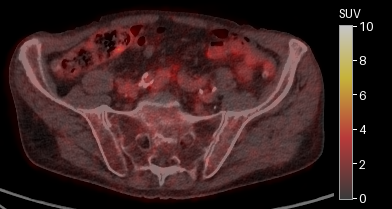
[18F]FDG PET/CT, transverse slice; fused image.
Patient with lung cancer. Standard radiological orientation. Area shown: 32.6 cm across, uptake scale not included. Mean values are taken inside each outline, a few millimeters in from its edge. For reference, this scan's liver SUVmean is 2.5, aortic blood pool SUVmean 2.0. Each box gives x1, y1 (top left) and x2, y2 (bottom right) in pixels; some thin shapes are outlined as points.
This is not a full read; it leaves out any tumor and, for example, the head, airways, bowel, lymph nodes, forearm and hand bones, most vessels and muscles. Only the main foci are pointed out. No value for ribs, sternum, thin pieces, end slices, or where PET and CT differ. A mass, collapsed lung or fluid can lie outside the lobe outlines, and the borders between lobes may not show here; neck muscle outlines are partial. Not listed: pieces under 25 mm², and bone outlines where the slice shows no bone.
Pelvis.
| Structure | Location | Uptake |
|---|---|---|
| left iliac artery | x1=212 y1=86 x2=216 y2=92 | - |
| right iliac artery | x1=141 y1=72 x2=152 y2=85 | - |
| left iliac vein | x1=202 y1=93 x2=216 y2=102 | - |
| right iliac vein | x1=118 y1=81 x2=136 y2=94 | - |
| left paraspinal muscles | x1=169 y1=175 x2=189 y2=188 | - |
| right paraspinal muscles | x1=129 y1=172 x2=155 y2=188 | mean SUV 1.1 |
| left gluteus maximus | outline 288,139 297,141 295,150 288,157 222,184 209,185 237,163 | mean SUV 0.8 |
| right gluteus maximus | outline 59,137 92,158 107,176 91,173 65,157 56,144 | mean SUV 0.8 |
| left gluteus medius | outline 310,71 317,77 318,94 308,120 294,130 263,142 247,155 233,159 236,146 257,124 282,112 295,100 | mean SUV 0.8 |
| right gluteus medius | outline 20,79 48,103 77,120 90,133 93,148 85,149 48,125 22,95 18,86 | mean SUV 0.8 |
| left gluteus minimus | outline 299,77 300,85 294,98 284,108 274,113 268,113 287,95 | - |
| left iliopsoas muscle | x1=214 y1=70 x2=277 y2=109 | mean SUV 0.8 |
| right iliopsoas muscle | x1=65 y1=70 x2=113 y2=107 | mean SUV 0.8 |
| left iliac bone | outline 291,40 301,42 306,51 297,63 288,91 276,105 244,125 219,168 211,176 204,177 205,161 223,125 224,114 252,109 271,95 288,64 | mean SUV 1.2 |
| right iliac bone | outline 31,39 39,42 42,73 53,94 82,109 105,106 103,118 117,141 123,161 122,175 108,168 86,119 47,97 30,81 19,54 23,44 | mean SUV 1.3 |
| sacrum | x1=104 y1=101 x2=224 y2=184 | mean SUV 1.3 |